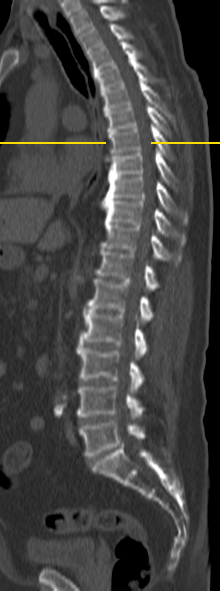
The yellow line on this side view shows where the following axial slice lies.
The line crosses the T7 vertebral body.
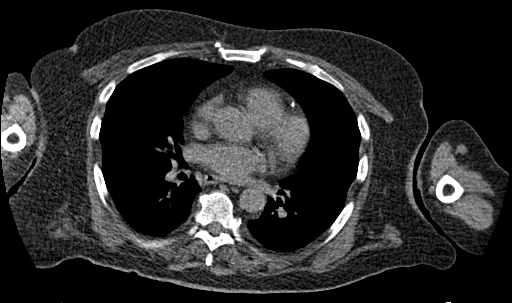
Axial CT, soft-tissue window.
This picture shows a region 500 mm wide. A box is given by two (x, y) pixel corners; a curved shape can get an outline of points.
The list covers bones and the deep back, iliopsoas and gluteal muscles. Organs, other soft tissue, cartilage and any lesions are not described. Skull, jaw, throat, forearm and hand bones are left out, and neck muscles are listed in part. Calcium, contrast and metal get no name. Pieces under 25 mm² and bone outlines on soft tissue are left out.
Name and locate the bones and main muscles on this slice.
| Structure | Location |
|---|---|
| part of T6 | (206, 253)-(211, 265) |
| T7 | (198, 193)-(234, 228) and (195, 230)-(233, 249) |
| left rib 4 | (314, 66)-(342, 89) |
| left rib 5 | (358, 116)-(368, 140) |
| left rib 6 | (357, 156)-(367, 181) |
| left rib 7 | (321, 204)-(351, 245) |
| left rib 8 | (233, 223)-(248, 245) |
| right rib 4 | (127, 55)-(163, 72) |
| right rib 5 | (100, 82)-(114, 101) |
| right rib 6 | (91, 118)-(100, 138) |
| right rib 7 | (95, 165)-(106, 206) |
| sternum | (220, 48)-(261, 61) |
| left humerus | (436, 175)-(462, 202) |
| right humerus | (1, 124)-(25, 151) |
| left paraspinal muscles | (217, 246)-(256, 271) |
| right paraspinal muscles | (171, 241)-(205, 261) |